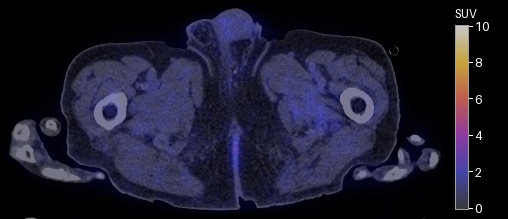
PET/CT with FDG, axial slice; PET fused with CT.
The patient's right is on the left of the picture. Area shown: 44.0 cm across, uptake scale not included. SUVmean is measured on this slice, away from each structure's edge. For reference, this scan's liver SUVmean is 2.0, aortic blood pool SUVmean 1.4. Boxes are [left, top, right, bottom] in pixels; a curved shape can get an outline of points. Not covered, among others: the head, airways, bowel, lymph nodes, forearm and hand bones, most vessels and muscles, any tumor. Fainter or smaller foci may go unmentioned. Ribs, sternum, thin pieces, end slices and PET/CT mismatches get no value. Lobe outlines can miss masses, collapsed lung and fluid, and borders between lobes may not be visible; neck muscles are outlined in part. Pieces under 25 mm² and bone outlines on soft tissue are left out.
Level of the upper thighs, below the pelvic bones.
| Structure | Location | Uptake |
|---|---|---|
| left gluteus maximus | [281, 129, 369, 190] | SUVmean about 0.9 |
| right gluteus maximus | [107, 135, 198, 193] | SUVmean about 0.8 |
| left femur | [340, 88, 373, 123] | SUVmean about 0.6 |
| right femur | [94, 92, 126, 129] | SUVmean about 0.9 |